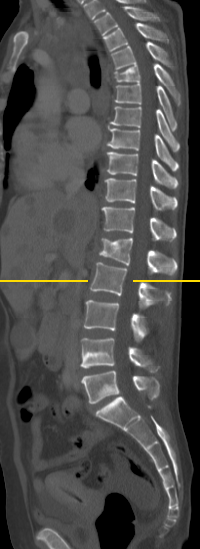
The yellow line on this side view shows where the following axial slice lies.
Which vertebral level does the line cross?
Level: L2.
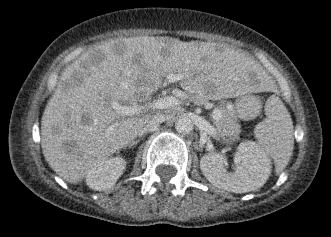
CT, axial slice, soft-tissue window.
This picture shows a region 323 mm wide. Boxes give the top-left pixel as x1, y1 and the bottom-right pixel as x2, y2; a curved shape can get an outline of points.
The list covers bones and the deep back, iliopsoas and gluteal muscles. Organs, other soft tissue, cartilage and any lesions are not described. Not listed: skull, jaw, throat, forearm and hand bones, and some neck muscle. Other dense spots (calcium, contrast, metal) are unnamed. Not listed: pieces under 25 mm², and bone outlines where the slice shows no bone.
Structures:
L2: outline 160,134 173,134 184,141 187,149 185,174 189,180 207,189 188,186 184,194 178,194 177,186 171,182 178,169 171,163 158,163 154,167 157,180 144,194 142,181 129,179 141,177 146,171 149,146
Left rib 10: x1=294 y1=132 x2=303 y2=140
Left rib 11: x1=276 y1=173 x2=286 y2=184
Left rib 12: x1=242 y1=195 x2=252 y2=200
Right rib 10: x1=33 y1=125 x2=39 y2=141
Right rib 11: x1=56 y1=178 x2=66 y2=188
Left paraspinal muscles: x1=171 y1=190 x2=226 y2=218
Right paraspinal muscles: x1=100 y1=189 x2=159 y2=218
Left psoas muscle: x1=191 y1=155 x2=196 y2=174
Right psoas muscle: x1=134 y1=155 x2=139 y2=172